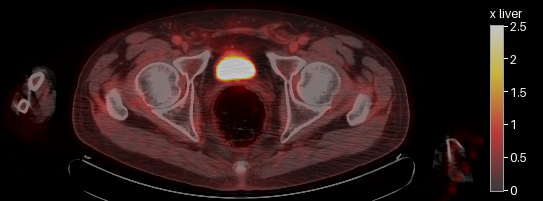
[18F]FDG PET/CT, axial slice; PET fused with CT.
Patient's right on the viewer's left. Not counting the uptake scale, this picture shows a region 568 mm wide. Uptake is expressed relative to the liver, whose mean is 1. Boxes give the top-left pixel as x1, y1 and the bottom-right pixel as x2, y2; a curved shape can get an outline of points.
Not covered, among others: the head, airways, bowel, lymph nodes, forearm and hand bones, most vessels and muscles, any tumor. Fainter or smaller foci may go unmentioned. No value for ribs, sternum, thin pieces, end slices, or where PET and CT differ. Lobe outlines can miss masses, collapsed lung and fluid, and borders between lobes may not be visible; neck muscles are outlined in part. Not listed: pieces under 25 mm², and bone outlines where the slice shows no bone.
The slice passes through the pelvis.
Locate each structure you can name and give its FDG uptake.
Urinary bladder, x1=213 y1=50 x2=255 y2=79, peak above 2.5 times the liver's mean, the top of the scale. Left femoral artery at x1=298 y1=36 x2=308 y2=44. The right femoral artery is at x1=172 y1=36 x2=180 y2=44. The left femoral vein is at x1=288 y1=42 x2=297 y2=52. Right femoral vein: x1=181 y1=42 x2=188 y2=51. Left gluteus maximus outline 376,119 381,122 377,137 360,149 276,175 267,176 262,173 263,167 291,148: mean uptake 0.2 times the liver's. The right gluteus maximus is at outline 101,118 183,146 216,164 221,172 214,177 202,175 126,148 102,131 99,124, mean uptake 0.3 times the liver's. Left gluteus medius at x1=372 y1=86 x2=385 y2=110. The right gluteus medius is at x1=90 y1=80 x2=106 y2=107, mean uptake 0.4 times the liver's. The left iliopsoas is at x1=305 y1=38 x2=340 y2=60, mean uptake 0.3 times the liver's. The right iliopsoas is at x1=141 y1=39 x2=172 y2=57, mean uptake 0.3 times the liver's. Left hip bone around the acetabulum, outline 269,53 303,60 303,71 299,70 292,78 293,90 316,103 327,103 329,107 284,142 280,139 288,119 285,85 282,77 274,70, mean uptake 0.2 times the liver's. The right hip bone around the acetabulum is at outline 205,51 209,51 206,64 192,82 191,115 198,137 194,141 158,117 153,110 169,104 185,92 186,79 174,69 173,62, mean uptake 0.2 times the liver's. The coccyx or lowest sacrum is at x1=235 y1=161 x2=245 y2=172. Left femur, x1=297 y1=62 x2=340 y2=106 and x1=348 y1=94 x2=368 y2=124, mean uptake 0.1 times the liver's. Right femur x1=134 y1=62 x2=180 y2=108 and x1=107 y1=89 x2=126 y2=119: mean uptake 0.1 times the liver's.